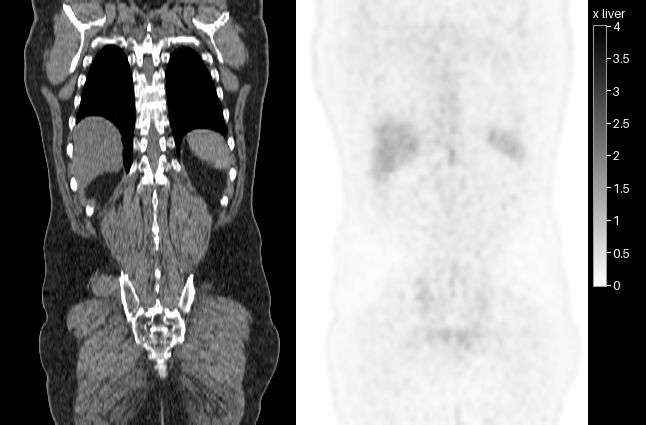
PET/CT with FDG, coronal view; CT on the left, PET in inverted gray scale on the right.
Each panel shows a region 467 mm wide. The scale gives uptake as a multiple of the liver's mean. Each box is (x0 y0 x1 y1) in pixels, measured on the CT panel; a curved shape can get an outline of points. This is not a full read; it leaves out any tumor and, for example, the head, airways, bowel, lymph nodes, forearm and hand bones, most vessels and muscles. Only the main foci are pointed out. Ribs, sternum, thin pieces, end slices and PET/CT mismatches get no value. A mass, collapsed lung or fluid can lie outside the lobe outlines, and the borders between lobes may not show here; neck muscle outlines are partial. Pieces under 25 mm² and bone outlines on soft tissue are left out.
The plane lies in the back part of the trunk.
[{"structure": "liver", "location": "(73 119 122 183)", "uptake": "mean uptake on this slice 1.0 times the whole liver's mean"}, {"structure": "left lower lobe", "location": "(166 47 226 152)", "uptake": "mean uptake 0.3 times the liver's"}, {"structure": "right lower lobe", "location": "(78 47 134 171)", "uptake": "mean uptake 0.3 times the liver's"}, {"structure": "spleen", "location": "(188 131 229 168)", "uptake": "mean uptake 0.8 times the liver's"}, {"structure": "left deep back muscles", "location": "(159 184 208 308) and (152 19 172 43)", "uptake": "mean uptake 0.3 times the liver's"}, {"structure": "right deep back muscles", "location": "(105 191 154 308) and (123 16 145 43)", "uptake": "mean uptake 0.3 times the liver's"}, {"structure": "left gluteus maximus", "location": "(178 297 248 424)", "uptake": "mean uptake 0.3 times the liver's"}, {"structure": "right gluteus maximus", "location": "(67 300 148 424)", "uptake": "mean uptake 0.3 times the liver's"}, {"structure": "left gluteus medius", "location": "(208 284 212 290)"}, {"structure": "right gluteus medius", "location": "(92 275 113 296)"}, {"structure": "left ilium", "location": "(179 275 193 311)", "uptake": "mean uptake 0.6 times the liver's"}, {"structure": "right ilium", "location": "(120 272 138 315)", "uptake": "mean uptake 0.7 times the liver's"}, {"structure": "sacrum and coccyx", "location": "(131 300 184 377)", "uptake": "mean uptake 0.6 times the liver's"}, {"structure": "left scapula", "location": "outline 225,12 227,12 228,16 225,24 221,24 212,34 212,40 215,41 216,49 221,56 220,61 218,53 211,43 210,34 205,33 195,22 201,22 202,25 213,25 220,16 225,15", "uptake": "mean uptake 0.4 times the liver's"}, {"structure": "right scapula", "location": "outline 64,6 69,6 72,15 83,25 89,25 90,22 104,19 102,24 94,24 93,27 87,27 84,31 78,61 72,71 70,71 70,66 74,56 79,52 81,34 66,15"}, {"structure": "vertebrae (parts of 14 levels)", "location": "(147 25 149 30) and (144 34 151 43) and (126 37 168 55) and (136 53 142 65) and (153 53 159 65) and (139 72 159 90) and (139 87 161 105) and (140 103 162 121) and (141 122 149 133) and (156 122 163 133) and (141 137 146 152) and (159 137 165 149) and (139 156 153 183) and (155 156 169 183) and (137 178 144 193) and (164 178 168 186) and (153 191 157 208) and (152 216 158 230) and (154 237 157 246) and (156 272 159 277)", "uptake": "mean uptake 0.7 times the liver's"}, {"structure": "right ribs", "location": "(92 37 125 46) and (128 53 135 65) and (83 56 90 68) and (133 69 138 80) and (78 75 84 86) and (134 87 138 96) and (74 97 79 108) and (136 100 139 111) and (69 119 74 130) and (136 119 139 127) and (134 137 139 146) and (67 144 71 155) and (130 159 135 171) and (70 178 75 190) and (86 206 92 215)"}, {"structure": "left ribs", "location": "(171 37 197 46) and (161 53 168 61) and (202 53 212 61) and (158 69 163 80) and (212 69 217 80) and (161 84 164 96) and (217 87 221 96) and (162 100 165 108) and (225 109 227 118) and (164 116 167 124) and (229 137 233 146) and (167 137 173 146) and (172 159 179 168) and (230 169 235 180) and (221 194 226 205)"}]